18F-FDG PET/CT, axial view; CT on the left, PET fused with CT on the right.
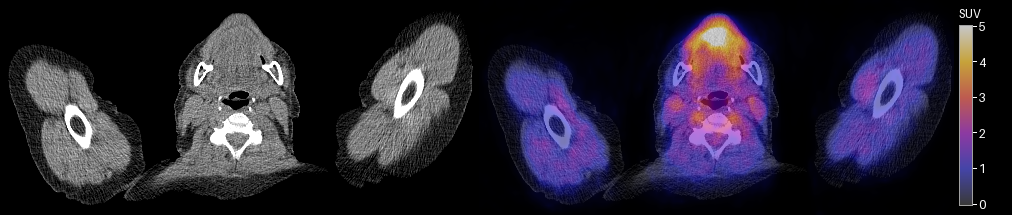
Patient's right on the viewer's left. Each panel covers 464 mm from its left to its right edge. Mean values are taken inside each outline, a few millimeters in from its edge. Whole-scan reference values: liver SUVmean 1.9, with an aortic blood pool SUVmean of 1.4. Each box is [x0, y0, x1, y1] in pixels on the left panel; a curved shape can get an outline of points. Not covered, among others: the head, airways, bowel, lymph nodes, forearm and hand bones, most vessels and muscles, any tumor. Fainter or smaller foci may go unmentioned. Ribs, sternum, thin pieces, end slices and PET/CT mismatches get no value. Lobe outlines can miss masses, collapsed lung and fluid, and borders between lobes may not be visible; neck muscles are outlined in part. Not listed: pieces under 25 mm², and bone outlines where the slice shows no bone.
Level of the middle cervical spine.
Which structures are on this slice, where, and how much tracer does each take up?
[{"structure": "left paraspinal muscles (part)", "location": "[244, 153, 259, 169]"}, {"structure": "right paraspinal muscles (part)", "location": "[206, 153, 226, 172]", "uptake": "mean SUV 1.2"}, {"structure": "left humerus", "location": "[394, 67, 424, 117]", "uptake": "mean SUV 0.8"}, {"structure": "right humerus", "location": "[64, 103, 91, 147]", "uptake": "mean SUV 0.8"}, {"structure": "cervical vertebrae (parts of two levels)", "location": "[229, 113, 248, 122] and outline 226,119 238,128 250,120 251,130 260,131 260,142 249,142 239,158 235,158 223,142 217,144 211,141 214,128 223,128"}]
An area of increased uptake lies at the level of the middle of the neck, over 4 cm in front of the spine, near the midline, covering [207, 18, 267, 78]; peak above the display maximum of SUV 5. There is a focus of increased uptake at the level of the middle of the neck, right of the midline, next to the spine (SUV up to 3.2 here), at [213, 111, 225, 122]. A focus of increased uptake lies at the level of the middle of the neck, left of the midline, next to the spine, at [249, 113, 260, 123]; SUV up to 3.2 here. A focus of increased uptake lies at the level of the middle of the neck, right of the midline, in front of the spine, at [220, 101, 226, 105]; SUV up to 2.7 here. Focal uptake at the level of the middle of the neck, right of the midline, in front of the spine, at [194, 102, 202, 108]: SUV up to 2.7 here.